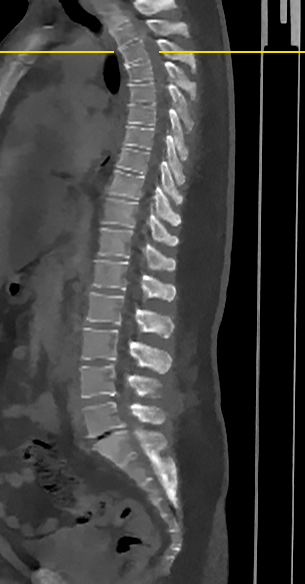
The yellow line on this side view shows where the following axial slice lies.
The slice is at T4.
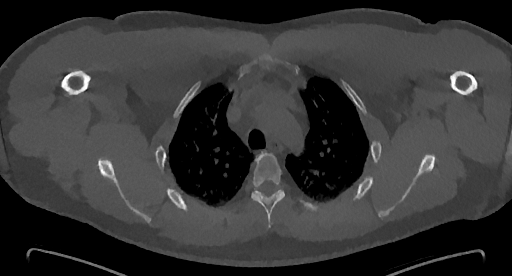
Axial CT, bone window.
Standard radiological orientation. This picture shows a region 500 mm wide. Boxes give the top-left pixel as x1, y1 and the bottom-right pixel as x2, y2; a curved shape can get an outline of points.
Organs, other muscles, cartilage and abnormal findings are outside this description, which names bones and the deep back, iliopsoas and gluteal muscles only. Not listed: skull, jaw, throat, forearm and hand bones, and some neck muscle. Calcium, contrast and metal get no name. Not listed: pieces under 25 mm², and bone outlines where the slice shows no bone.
[{"structure": "T4 vertebra", "location": "x1=252 y1=154 x2=280 y2=186 and outline 281,193 284,196 272,208 269,216 271,227 269,227 269,217 265,208 260,202 252,198 252,194 271,197 273,194"}, {"structure": "part of T5", "location": "x1=253 y1=191 x2=261 y2=195"}, {"structure": "left 2nd rib", "location": "x1=341 y1=80 x2=365 y2=111"}, {"structure": "left 3rd rib", "location": "x1=371 y1=142 x2=380 y2=162"}, {"structure": "left 4th rib", "location": "x1=354 y1=177 x2=373 y2=199"}, {"structure": "left 5th rib", "location": "x1=296 y1=199 x2=322 y2=212"}, {"structure": "right 2nd rib", "location": "x1=174 y1=82 x2=200 y2=116"}, {"structure": "right 3rd rib", "location": "x1=155 y1=145 x2=165 y2=168"}, {"structure": "right 4th rib", "location": "x1=167 y1=188 x2=185 y2=210"}, {"structure": "right 5th rib", "location": "x1=223 y1=206 x2=233 y2=214"}, {"structure": "sternum", "location": "x1=242 y1=53 x2=292 y2=73"}, {"structure": "left humerus", "location": "x1=451 y1=70 x2=478 y2=95"}, {"structure": "right humerus", "location": "x1=61 y1=70 x2=89 y2=95"}, {"structure": "left scapula", "location": "outline 425,154 435,156 433,169 419,176 403,201 386,216 379,216 381,211 392,207 404,195 418,173"}, {"structure": "right scapula", "location": "outline 100,159 108,159 111,162 123,196 133,208 146,214 149,221 133,212 113,182 101,175 98,170"}, {"structure": "left deep back muscles", "location": "x1=274 y1=202 x2=305 y2=228"}, {"structure": "right deep back muscles", "location": "x1=232 y1=203 x2=265 y2=230"}]